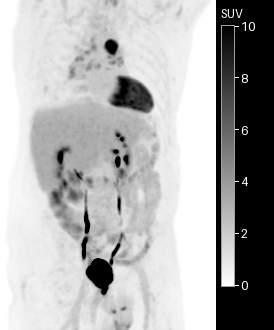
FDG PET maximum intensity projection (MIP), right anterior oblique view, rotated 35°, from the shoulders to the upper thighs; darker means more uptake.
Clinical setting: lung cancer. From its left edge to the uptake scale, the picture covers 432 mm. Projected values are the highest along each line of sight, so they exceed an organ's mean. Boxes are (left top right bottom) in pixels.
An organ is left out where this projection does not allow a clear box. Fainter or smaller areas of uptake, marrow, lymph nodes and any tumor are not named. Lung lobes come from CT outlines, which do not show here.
Visible uptake, head to foot:
- Heart: (84 71 156 118); peak above SUV 10, the top of the scale
- Liver: (28 101 150 199); projected value about SUV 3.1
- Left kidney: (101 123 137 191); peak above SUV 10, the top of the scale
- Right kidney: (44 134 83 201); peak above SUV 10, the top of the scale
- Urinary bladder: (84 249 118 296); peak above SUV 10, the top of the scale
Focal uptake in the left lung field, in or next to the left lower lobe, at (102 38 119 58): peak above SUV 10, the top of the scale. Focal uptake over the left iliopsoas, at (116 194 122 215): peak above SUV 10, the top of the scale. There is a focus of increased uptake in the right lung field, in or next to the right middle lobe (peak SUV 5.2 in this picture), at (69 66 76 79). Focal uptake in the chest, right of the midline, at (91 43 97 51): peak SUV 4.8 in this picture. A focus of increased uptake lies in the chest, right of the midline, at (74 55 83 62); peak SUV 4.8 in this picture. Focal uptake in the chest, right of the midline, at (85 62 92 70): peak SUV 4.5 in this picture.
Further increased uptake at (80 189 91 261) and (70 222 83 233) (brightest of these: peak above SUV 10, the top of the scale) lies outside the named organs, though on this projection it may overlap them. There is also increased uptake at (49 187 71 229), (66 186 83 201), (112 232 122 253) and (84 177 93 187) on this projection (brightest of these: peak above SUV 10, the top of the scale).